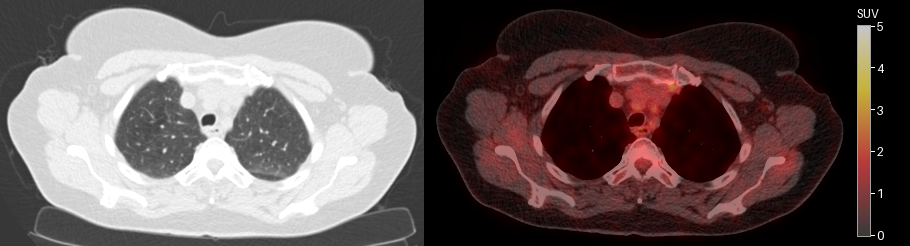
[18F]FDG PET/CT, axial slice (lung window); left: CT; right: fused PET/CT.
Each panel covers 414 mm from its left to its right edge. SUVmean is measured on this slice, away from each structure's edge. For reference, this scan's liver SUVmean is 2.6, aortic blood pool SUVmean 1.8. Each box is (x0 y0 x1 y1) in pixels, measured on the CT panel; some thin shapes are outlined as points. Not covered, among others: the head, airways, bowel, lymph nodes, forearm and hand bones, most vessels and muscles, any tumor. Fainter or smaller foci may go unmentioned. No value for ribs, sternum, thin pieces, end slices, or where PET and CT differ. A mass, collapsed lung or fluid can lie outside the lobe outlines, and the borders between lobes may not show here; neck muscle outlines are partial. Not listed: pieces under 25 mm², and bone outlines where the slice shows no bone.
Thoracic level.
Left lower lobe: (255 174 284 181). Left upper lobe, (225 87 310 176), SUVmean 0.4, well below the liver. The right upper lobe is at (115 77 205 178), SUVmean 0.4, well below the liver. Left deep back muscles (217 180 247 203): SUVmean 0.6. Right deep back muscles, (177 180 208 203), SUVmean 0.6. The left scapula is at outline 344,156 352,156 356,160 341,167 332,182 316,195 314,212 294,211 280,216 287,206 306,199 325,186 331,180 338,161, SUVmean 0.8. The right scapula is at outline 71,145 85,149 97,175 121,191 140,195 145,204 126,195 120,195 111,206 103,204 101,182 84,159 68,152, SUVmean 0.8. Sternum at (185 60 248 83). The vertebrae (parts of two levels) are at (199 137 230 159) and (182 159 208 184) and (219 159 247 187), SUVmean 1.2. The right ribs are at (157 65 176 79) and (114 90 131 118) and (106 136 114 155) and (175 154 199 180) and (118 164 144 183). Left ribs: (262 76 271 86) and (295 102 313 130) and (312 143 321 161) and (231 156 252 182) and (279 171 307 189).